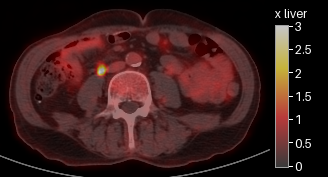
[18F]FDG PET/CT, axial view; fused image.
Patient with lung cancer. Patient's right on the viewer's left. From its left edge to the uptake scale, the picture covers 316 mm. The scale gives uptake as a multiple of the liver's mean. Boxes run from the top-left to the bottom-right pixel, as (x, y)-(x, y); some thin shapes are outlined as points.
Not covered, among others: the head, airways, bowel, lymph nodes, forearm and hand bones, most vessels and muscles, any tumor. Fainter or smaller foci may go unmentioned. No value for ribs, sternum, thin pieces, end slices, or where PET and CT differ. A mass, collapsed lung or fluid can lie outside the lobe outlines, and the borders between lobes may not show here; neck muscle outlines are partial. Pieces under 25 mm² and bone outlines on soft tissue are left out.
Abdomen.
Anatomy and uptake:
- Aorta: (126, 53)-(140, 64)
- Inferior vena cava: (108, 62)-(125, 71)
- Left deep back muscles: (136, 118)-(186, 155); mean uptake 0.3 times the liver's
- Right deep back muscles: (79, 121)-(126, 155); mean uptake 0.3 times the liver's
- Left psoas: (153, 73)-(179, 107); mean uptake 0.2 times the liver's
- Right psoas: (79, 75)-(103, 111); mean uptake 0.3 times the liver's
- Vertebra: (97, 71)-(155, 148); mean uptake 0.8 times the liver's
Further areas of uptake in the abdomen or pelvis: (98, 66)-(105, 74); peak above 3 times the liver's mean, the top of the scale.